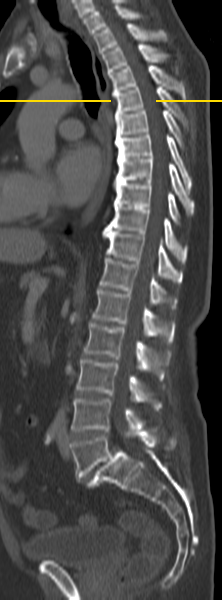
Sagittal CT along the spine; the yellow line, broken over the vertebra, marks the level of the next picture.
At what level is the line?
The line runs through the body of T5.
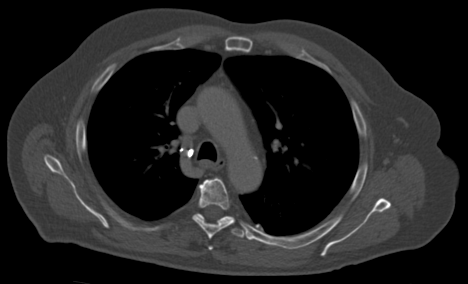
Axial CT, bone window.
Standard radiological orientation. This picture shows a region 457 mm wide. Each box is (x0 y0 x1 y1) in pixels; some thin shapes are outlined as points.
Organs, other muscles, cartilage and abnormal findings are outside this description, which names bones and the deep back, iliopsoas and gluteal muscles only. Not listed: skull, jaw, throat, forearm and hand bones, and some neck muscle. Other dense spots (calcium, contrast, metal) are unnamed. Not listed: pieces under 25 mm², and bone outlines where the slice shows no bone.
| Structure | Location |
|---|---|
| T5 vertebra | (198 180 228 209) and (192 215 233 237) |
| part of T6 | (232 229 243 235) |
| left 3rd rib | (298 50 331 74) |
| left 4th rib | (352 101 365 137) |
| left 5th rib | (351 164 367 200) |
| left 6th rib | outline 340,215 330,231 297,248 283,248 248,238 240,224 243,221 252,227 258,226 275,238 293,238 305,235 |
| right 3rd rib | (147 38 182 51) |
| right 4th rib | (91 64 114 92) |
| right 5th rib | (77 121 85 161) |
| right 6th rib | (107 209 134 228) |
| sternum | (225 35 252 51) |
| left scapula | outline 380,198 387,200 390,206 381,212 372,213 358,229 332,244 322,254 329,242 342,238 358,226 |
| right scapula | outline 45,154 59,161 79,197 103,216 107,226 79,201 70,183 47,166 |
| left deep back muscles | (215 232 251 254) |
| right deep back muscles | (171 225 205 248) |